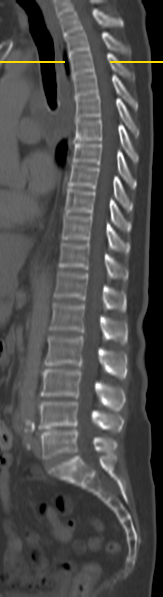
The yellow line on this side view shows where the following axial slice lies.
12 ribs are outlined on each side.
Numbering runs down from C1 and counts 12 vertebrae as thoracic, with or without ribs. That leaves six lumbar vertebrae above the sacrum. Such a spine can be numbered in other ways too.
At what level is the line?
The line crosses the T4 vertebral body.
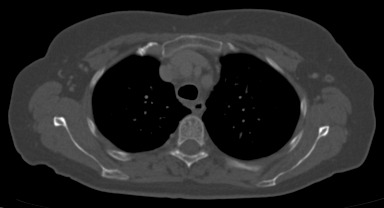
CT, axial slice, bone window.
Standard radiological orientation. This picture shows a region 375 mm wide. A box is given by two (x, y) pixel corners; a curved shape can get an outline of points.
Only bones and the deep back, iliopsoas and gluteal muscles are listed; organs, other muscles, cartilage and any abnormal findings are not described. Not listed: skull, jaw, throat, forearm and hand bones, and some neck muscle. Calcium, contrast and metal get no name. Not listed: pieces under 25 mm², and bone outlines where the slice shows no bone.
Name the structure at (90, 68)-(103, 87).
Right 2nd rib.
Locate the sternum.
At (162, 35)-(221, 53).
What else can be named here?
Right 3rd rib: (87, 119)-(96, 136)
Left 5th rib: (226, 159)-(257, 169)
Right 1st rib: (137, 44)-(150, 55)
Right deep back muscles: (154, 157)-(183, 176)
Right scapula: outline (55, 116) (64, 118) (73, 139) (86, 152) (105, 168) (118, 170) (125, 178) (101, 175) (102, 169) (99, 164) (74, 144) (64, 127) (54, 125)
Right 4th rib: (107, 151)-(130, 159)
T4 vertebra: (177, 116)-(203, 146) and (164, 148)-(208, 166)
Left deep back muscles: (192, 160)-(223, 178)
Left 4th rib: (288, 131)-(302, 152)
Left scapula: outline (325, 125) (329, 127) (327, 134) (317, 141) (305, 159) (294, 168) (281, 174) (274, 184) (262, 184) (263, 181) (269, 180) (295, 165) (313, 145) (319, 128)
Left 3rd rib: (301, 99)-(305, 115)
Left 2nd rib: (266, 57)-(283, 73)